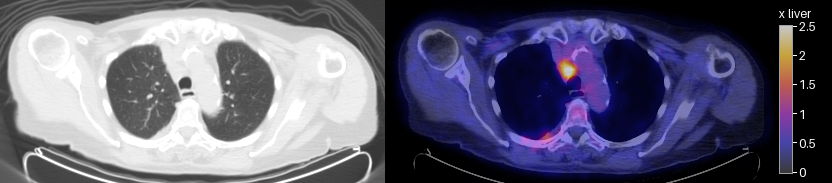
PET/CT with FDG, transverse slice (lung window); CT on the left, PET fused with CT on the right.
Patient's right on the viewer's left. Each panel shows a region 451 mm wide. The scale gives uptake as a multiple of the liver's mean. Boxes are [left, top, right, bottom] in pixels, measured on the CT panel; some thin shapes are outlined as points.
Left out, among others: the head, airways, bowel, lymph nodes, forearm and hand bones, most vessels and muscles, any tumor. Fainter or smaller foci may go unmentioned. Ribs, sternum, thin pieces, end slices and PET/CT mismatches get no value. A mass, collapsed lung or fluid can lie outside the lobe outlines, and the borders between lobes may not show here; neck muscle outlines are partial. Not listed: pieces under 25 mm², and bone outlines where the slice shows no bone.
Chest.
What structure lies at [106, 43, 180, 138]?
Right upper lobe, mean uptake 0.2 times the liver's.
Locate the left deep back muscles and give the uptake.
At [191, 146, 212, 160]; mean uptake 0.4 times the liver's.
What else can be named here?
Vertebrae (parts of three levels): [184, 100, 192, 102] and [175, 103, 199, 128] and [173, 133, 181, 140] and [190, 133, 214, 150] and [159, 142, 174, 150]; mean uptake 0.8 times the liver's
Right ribs: [133, 37, 149, 45] and [106, 52, 117, 63] and [99, 75, 104, 88] and [101, 98, 111, 116] and outline 173,126 174,131 170,139 154,147 128,142 115,130 117,128 121,132 143,141 154,141 167,135
Left clavicle: [201, 23, 220, 42]
Aorta: [187, 50, 219, 110]; mean uptake 0.7 times the liver's
Left ribs: [259, 51, 269, 61] and [275, 77, 279, 89] and [268, 104, 276, 118] and outline 200,125 205,133 221,143 236,142 255,133 259,134 253,141 245,145 223,147 221,143 215,145 204,139 199,131
Right humerus: [29, 29, 69, 70]; mean uptake 0.2 times the liver's
Right clavicle: [152, 22, 178, 42]; mean uptake 0.4 times the liver's
Left lower lobe: [210, 133, 236, 141]
Right scapula: outline 70,55 74,56 81,71 79,87 89,115 111,137 118,140 118,145 111,142 89,120 79,92 69,79 56,74 and [78, 36, 87, 44]; mean uptake 0.5 times the liver's
Right deep back muscles: [160, 145, 184, 160]; mean uptake 0.5 times the liver's
Left scapula: outline 296,98 304,101 299,113 295,117 288,118 282,124 272,143 251,155 251,151 259,149 274,136
Left upper lobe: [202, 41, 274, 138]; mean uptake 0.2 times the liver's
Left humerus: [315, 44, 345, 77]; mean uptake 0.2 times the liver's
Sternum: [193, 19, 208, 32] and [175, 21, 187, 30]
Focal uptake in the chest, near the midline, next to the right upper lobe and the aorta, at [170, 60, 187, 79]: peak over 2.5 x liver, where the scale ends.